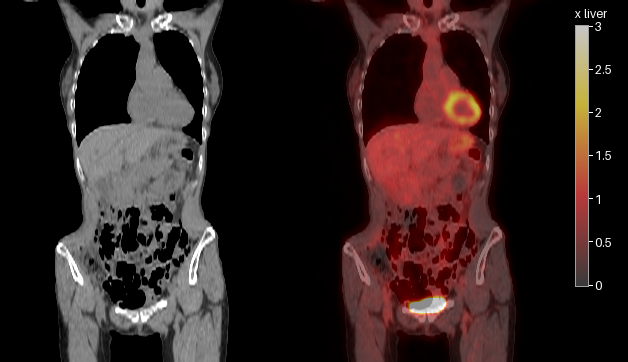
PET/CT with FDG, coronal reformat; CT on the left, PET fused with CT on the right.
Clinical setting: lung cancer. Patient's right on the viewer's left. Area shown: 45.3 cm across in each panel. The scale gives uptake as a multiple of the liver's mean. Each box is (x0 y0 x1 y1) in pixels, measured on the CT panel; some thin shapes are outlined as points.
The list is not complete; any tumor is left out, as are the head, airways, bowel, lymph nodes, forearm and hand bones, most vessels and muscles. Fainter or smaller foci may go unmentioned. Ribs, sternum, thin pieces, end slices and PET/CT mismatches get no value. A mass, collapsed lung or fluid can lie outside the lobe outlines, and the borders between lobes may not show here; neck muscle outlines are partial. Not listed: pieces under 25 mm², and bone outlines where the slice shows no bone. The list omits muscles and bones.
The plane lies in the front part of the trunk.
Urinary bladder: (145 303 151 308). Gallbladder: (96 175 112 189). Liver, (80 125 172 186), here 1.0 times the whole liver's mean. Left lower lobe at (183 122 201 143). The right lower lobe is at (75 90 130 143), mean uptake 0.3 times the liver's. Right middle lobe, (76 72 134 111), mean uptake 0.2 times the liver's. Left upper lobe, (155 31 202 124), mean uptake 0.2 times the liver's. Right upper lobe (80 34 138 77): mean uptake 0.2 times the liver's. The pancreas is at outline 159,156 167,156 171,164 168,164 167,168 158,168 157,171 153,168 152,171 148,171 144,175 139,183 135,183 131,189 124,189 123,184 131,180 129,172 135,168 135,165 138,165 139,162 155,162, mean uptake 0.8 times the liver's. Stomach (159 169 183 189): mean uptake 0.4 times the liver's. Left thyroid lobe: (141 0 150 11). Right thyroid lobe: (136 6 139 11). The myocardium is at outline 167,90 175,90 176,94 185,97 194,109 193,118 189,124 184,124 189,118 189,106 185,102 182,102 181,99 178,99 177,96 174,96 173,99 164,99 163,94 166,94 and (154 106 173 124) and (178 125 182 127), peak uptake 2.3 times the liver's mean. Right atrium (125 84 149 124): mean uptake 0.7 times the liver's. The left ventricle is at (155 97 189 124), mean uptake 1.1 times the liver's. Right ventricle: (148 103 158 124). The aorta is at (136 44 158 99), mean uptake 0.7 times the liver's. Left external iliac or femoral artery: (172 275 175 283). The right external iliac or femoral artery is at (96 287 99 317). The left external iliac or femoral vein is at (169 284 175 295). Right external iliac or femoral vein: (99 293 104 314). Main pulmonary artery (154 66 172 93): mean uptake 0.7 times the liver's.
Increased uptake in or close to the urinary bladder lies at (122 296 158 311); peak above 3 times the liver's mean, the top of the scale.